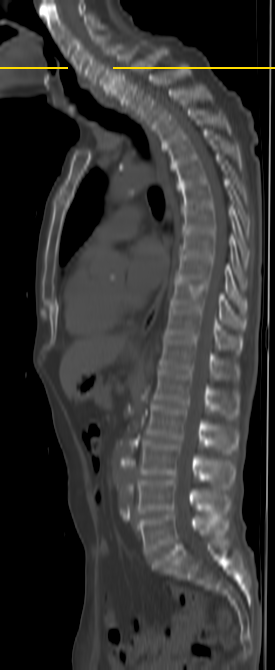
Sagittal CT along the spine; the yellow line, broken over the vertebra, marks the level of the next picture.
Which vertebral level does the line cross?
The slice is at C5.
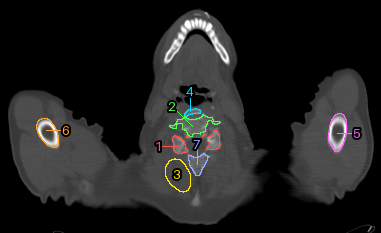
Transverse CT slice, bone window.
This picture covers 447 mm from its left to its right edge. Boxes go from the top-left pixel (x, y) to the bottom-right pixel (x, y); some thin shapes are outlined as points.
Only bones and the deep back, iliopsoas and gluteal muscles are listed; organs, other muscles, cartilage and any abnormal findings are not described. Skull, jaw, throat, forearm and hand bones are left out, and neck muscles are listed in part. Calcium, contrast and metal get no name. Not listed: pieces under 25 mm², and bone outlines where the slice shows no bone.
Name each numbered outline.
1: C6 vertebra
2: C5 vertebra
3: right deep back muscles (part)
4: C4 vertebra
5: left humerus
6: right humerus
7: C7 vertebra
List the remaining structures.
Part of T1: (192, 192) to (199, 205)
Left deep back muscles (part): (203, 160) to (224, 191)